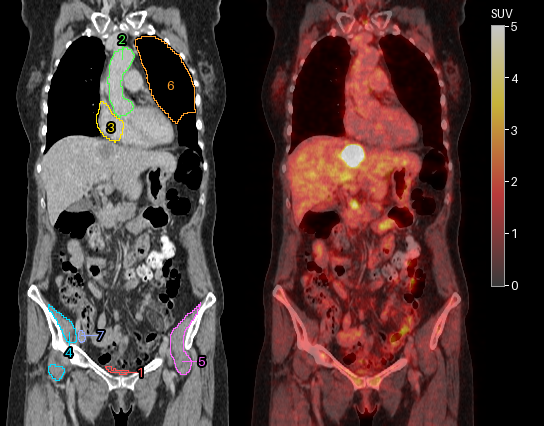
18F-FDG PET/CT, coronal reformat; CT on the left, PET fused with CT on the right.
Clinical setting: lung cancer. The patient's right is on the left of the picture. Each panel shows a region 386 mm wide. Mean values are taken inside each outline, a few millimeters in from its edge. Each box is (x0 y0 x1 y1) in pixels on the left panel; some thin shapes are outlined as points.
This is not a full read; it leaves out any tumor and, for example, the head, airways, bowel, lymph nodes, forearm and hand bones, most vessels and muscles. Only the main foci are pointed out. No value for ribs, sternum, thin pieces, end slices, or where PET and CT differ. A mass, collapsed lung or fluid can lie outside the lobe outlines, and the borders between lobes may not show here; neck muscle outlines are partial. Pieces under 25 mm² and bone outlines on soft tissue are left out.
The plane lies in the front part of the trunk.
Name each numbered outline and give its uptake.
1: bladder
2: aorta, mean SUV 1.7, below the liver
3: right atrium, mean SUV 1.4, below the liver
4: right iliopsoas muscle, mean SUV 0.8
5: left iliopsoas muscle, mean SUV 0.9
6: upper lobe of the left lung, mean SUV 0.3, well below the liver
7: right external iliac vein
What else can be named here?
Gallbladder: (68 199 91 211); mean SUV 1.7, below the liver
Liver: (41 135 174 224); mean SUV 2.2
Lower lobe of the left lung: (177 113 200 155); mean SUV 0.3, well below the liver
Lower lobe of the right lung: (45 124 98 149); mean SUV 0.4, well below the liver
Middle lobe of the right lung: (48 94 98 132); mean SUV 0.3, well below the liver
Upper lobe of the right lung: (48 36 103 95); mean SUV 0.3, well below the liver
Pancreas: (97 203 136 226); mean SUV 1.7, below the liver
Stomach with its contents: (126 160 175 232); mean SUV 1.5, below the liver
Heart muscle: outline 139,105 155,105 166,114 174,128 174,138 170,144 147,144 138,138 127,122 136,124 149,139 157,143 167,143 171,138 170,126 167,122 152,110 147,112 137,110; mean SUV 1.3, below the liver
Left ventricle: (126 109 170 142); mean SUV 1.4, below the liver
Right ventricle: (120 122 152 147); mean SUV 1.1, below the liver
Left external iliac artery: (163 336 167 341)
Right external iliac artery: (76 321 79 329)
Left external iliac or femoral vein: (159 342 167 354)
Portal or splenic vein: (79 184 91 189) and (97 186 102 190) and (107 205 110 207)
Pulmonary artery: (123 69 141 91); mean SUV 1.8, below the liver
Left gluteus medius: (205 313 214 346)
Right gluteus medius: (27 312 37 352); mean SUV 0.8
Left gluteus minimus: (196 315 207 350); mean SUV 0.8
Right gluteus minimus: (35 304 48 350); mean SUV 0.8
Left iliac bone: outline 209,291 213,293 214,301 203,310 191,344 189,348 185,348 184,342 187,330 200,311; mean SUV 1.7
Left pubis: outline 158,357 163,358 160,365 141,374 134,381 133,389 123,387 121,384 123,377 137,372 153,358; mean SUV 2.1
Right iliac bone, acetabulum and pubis: outline 32,283 35,285 45,307 55,319 61,332 62,341 75,343 104,372 112,377 118,377 120,381 119,387 109,389 107,381 97,374 94,369 72,363 67,354 58,348 53,348 52,334 45,312 40,304 27,294; mean SUV 1.7
Left clavicle: (126 11 145 29); mean SUV 1.1
Right clavicle: (92 13 108 33); mean SUV 1.1
Sternum: (120 26 128 31)
Right ribs: (82 30 89 35) and (66 41 70 48) and (55 60 59 65) and (48 75 51 80) and (45 86 48 91) and (43 101 47 113) and (41 126 45 134) and (41 145 44 151) and (37 163 39 172) and (41 197 44 205)
Left ribs: (148 24 155 35) and (165 39 169 44) and (181 53 183 59) and (189 69 193 72) and (194 81 197 85) and (196 94 199 104) and (196 120 200 128) and (198 141 202 147) and (203 161 206 168) and (200 193 203 202)
Further areas of uptake in the abdomen or pelvis: (96 145 118 166); peak above the display maximum of SUV 5.